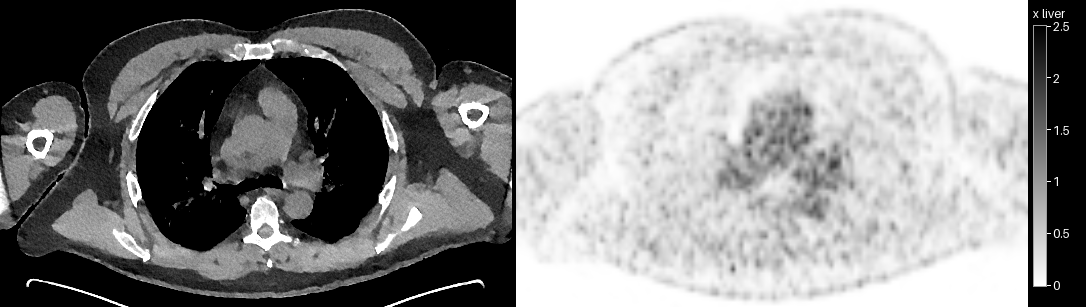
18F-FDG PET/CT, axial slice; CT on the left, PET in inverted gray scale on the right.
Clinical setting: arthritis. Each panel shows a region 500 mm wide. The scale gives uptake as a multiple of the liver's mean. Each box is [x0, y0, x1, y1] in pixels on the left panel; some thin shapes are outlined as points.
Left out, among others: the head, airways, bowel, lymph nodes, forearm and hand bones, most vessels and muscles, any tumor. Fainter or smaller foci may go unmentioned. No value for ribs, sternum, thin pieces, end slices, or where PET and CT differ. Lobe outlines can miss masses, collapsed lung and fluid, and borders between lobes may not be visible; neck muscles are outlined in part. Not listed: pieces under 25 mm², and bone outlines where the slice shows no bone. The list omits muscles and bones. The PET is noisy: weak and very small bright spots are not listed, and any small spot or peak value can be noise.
Chest.
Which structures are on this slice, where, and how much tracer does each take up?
Left lower lobe, [293, 198, 363, 242], mean uptake 0.5 times the liver's. Right lower lobe, [169, 205, 244, 250], mean uptake 0.4 times the liver's. The left upper lobe is at [267, 56, 387, 216], mean uptake 0.4 times the liver's. Right upper lobe [136, 59, 258, 237]: mean uptake 0.3 times the liver's. The aorta is at [233, 115, 266, 151] and [284, 191, 312, 219], mean uptake 1.1 times the liver's. The pulmonary artery is at outline 269,84 276,84 290,96 296,120 288,144 288,159 305,164 316,173 319,183 314,188 301,188 292,182 282,163 271,163 253,171 241,169 241,164 249,156 266,145 271,134 271,118 258,103 258,92, mean uptake 1.1 times the liver's.